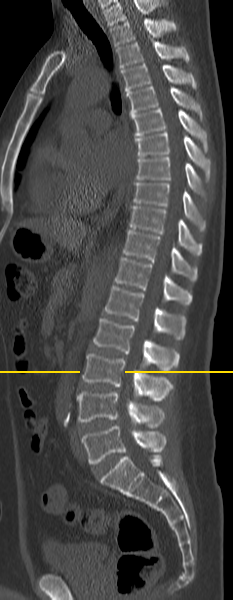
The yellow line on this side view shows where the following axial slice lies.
The slice is at L3.
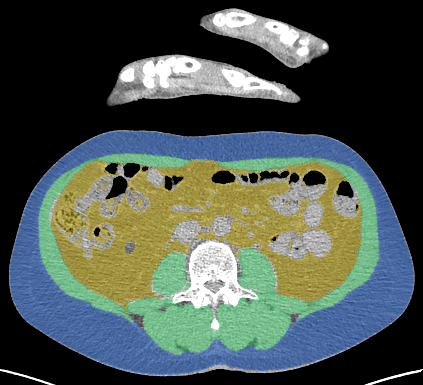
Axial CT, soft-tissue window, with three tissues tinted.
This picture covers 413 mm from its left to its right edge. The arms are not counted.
Body composition at L3:
Blue: subcutaneous fat, 267 cm²
Yellow: visceral fat, 220 cm²
Green: skeletal muscle, 160 cm²